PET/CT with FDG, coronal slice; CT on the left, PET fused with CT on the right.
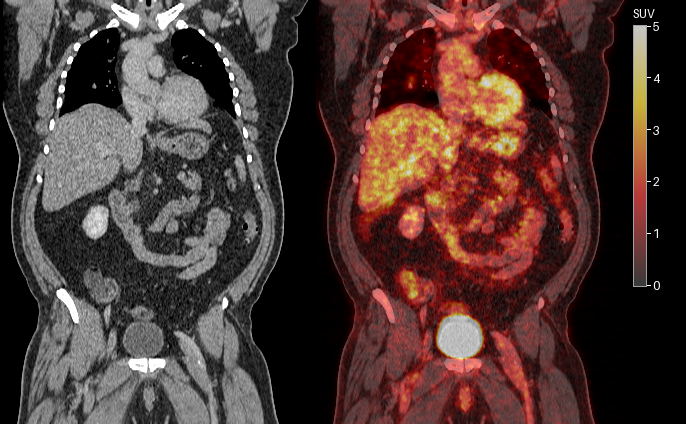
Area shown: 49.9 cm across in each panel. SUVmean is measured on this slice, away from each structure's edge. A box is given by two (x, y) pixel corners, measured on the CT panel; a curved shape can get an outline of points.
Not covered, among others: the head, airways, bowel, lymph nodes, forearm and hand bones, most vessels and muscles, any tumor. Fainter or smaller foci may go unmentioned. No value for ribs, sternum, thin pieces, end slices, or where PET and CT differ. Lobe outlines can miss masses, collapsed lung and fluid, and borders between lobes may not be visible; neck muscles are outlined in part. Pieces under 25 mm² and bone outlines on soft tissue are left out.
The plane lies in the middle of the trunk.
Urinary bladder (123, 323)-(162, 357): peak above SUV 5, the top of the scale. The right kidney is at (82, 204)-(107, 239). Liver, (42, 103)-(142, 211) and (195, 120)-(210, 132), SUVmean 2.7 away from the focus. Right lower lobe at outline (75, 98) (95, 98) (116, 106) (105, 106) (99, 102) (84, 102) (74, 110) (69, 110) (60, 115) (65, 99). Right middle lobe (65, 73)-(121, 104): SUVmean 0.6, well below the liver. Left upper lobe, (171, 28)-(234, 117), SUVmean 0.7, well below the liver. The right upper lobe is at (68, 28)-(118, 76), SUVmean 0.8, well below the liver. Pancreas, (183, 173)-(201, 190) and (127, 203)-(132, 209) and (133, 201)-(137, 207), SUVmean 2.2, below the liver. Spleen at (235, 156)-(245, 179). Stomach (157, 131)-(208, 158): SUVmean 3.1; in or next to it: peak above SUV 5, the top of the scale. The myocardium is at outline (177, 73) (185, 73) (196, 77) (203, 84) (208, 99) (206, 110) (189, 123) (168, 123) (157, 115) (158, 111) (165, 116) (178, 118) (179, 116) (195, 113) (200, 106) (200, 96) (192, 83) (181, 80) (163, 87) (165, 81), SUVmean 3.5, above the liver. Left atrium: (155, 99)-(160, 108). Right atrium, (121, 86)-(152, 117), SUVmean 1.9, below the liver. Left ventricle, (155, 81)-(199, 117), SUVmean 3.0, similar to the liver. The aorta is at (122, 41)-(156, 95), SUVmean 2.2, below the liver. The left external iliac or femoral artery is at outline (174, 330) (184, 332) (186, 336) (189, 336) (194, 341) (203, 356) (204, 367) (200, 367) (197, 363) (197, 356) (190, 345) (182, 337) (175, 335). Right iliac artery at (104, 306)-(109, 324). Left external iliac or femoral vein, (178, 338)-(198, 370), SUVmean 1.5, below the liver. Right external iliac or femoral vein (107, 328)-(115, 354): SUVmean 1.2, below the liver. Inferior vena cava (130, 118)-(145, 138) and (126, 165)-(131, 170): SUVmean 2.3, similar to the liver. Portal and splenic vein: (100, 148)-(114, 155) and (177, 173)-(184, 179). Pulmonary artery, (147, 56)-(163, 76), SUVmean 2.4, similar to the liver. Right gluteus minimus, (60, 302)-(69, 331), SUVmean 0.6. Left iliopsoas, (197, 300)-(224, 355), SUVmean 0.8. Right iliopsoas, (70, 296)-(104, 378), SUVmean 0.8. Left pubic bone near the pubic tubercle, (148, 358)-(164, 370), SUVmean 1.7. Left ilium: (222, 296)-(227, 309). The right ilium is at outline (61, 287) (74, 304) (76, 316) (78, 317) (76, 322) (74, 322) (68, 306) (56, 294) (57, 289), SUVmean 1.8. Right pubic bone, (129, 358)-(146, 372), SUVmean 1.5. Left clavicle (157, 4)-(182, 29): SUVmean 1.4. The right clavicle is at (112, 4)-(137, 27), SUVmean 1.3. Right ribs at (106, 19)-(118, 27) and (90, 30)-(95, 37) and (74, 43)-(79, 50) and (68, 56)-(72, 63) and (61, 71)-(65, 78) and (59, 86)-(64, 93) and (57, 98)-(61, 108) and (49, 120)-(53, 128) and (44, 146)-(47, 153) and (37, 174)-(41, 181). Left ribs at (176, 21)-(187, 29) and (199, 30)-(203, 35) and (214, 43)-(219, 50) and (223, 58)-(228, 65) and (229, 73)-(232, 80) and (233, 88)-(237, 97) and (235, 103)-(239, 115) and (243, 129)-(246, 138) and (247, 156)-(250, 162).
Increased uptake in or close to the urinary bladder lies at (121, 315)-(165, 357); peak above SUV 5, the top of the scale.
There is a focus of increased uptake in the liver (peak SUV 4.3 in this picture), at (71, 195)-(75, 198).
Further areas of uptake in the abdomen or pelvis: (117, 199)-(120, 202); peak SUV 4.1 in this picture.